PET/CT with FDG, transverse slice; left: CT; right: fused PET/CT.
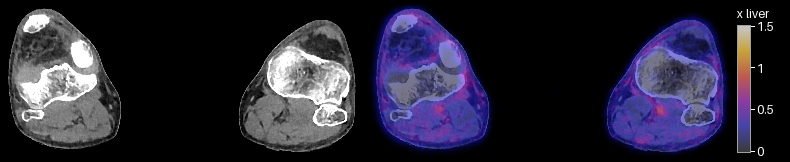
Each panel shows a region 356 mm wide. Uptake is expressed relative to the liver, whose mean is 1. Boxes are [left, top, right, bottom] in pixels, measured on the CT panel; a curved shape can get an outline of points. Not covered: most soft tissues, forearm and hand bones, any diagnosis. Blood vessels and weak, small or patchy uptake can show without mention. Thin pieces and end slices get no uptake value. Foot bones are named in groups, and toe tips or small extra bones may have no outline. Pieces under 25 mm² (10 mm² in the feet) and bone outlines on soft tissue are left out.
Knee region.
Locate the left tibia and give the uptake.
At [268, 45, 350, 104]; mean uptake 0.1 times the liver's.
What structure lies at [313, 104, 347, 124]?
Left fibula, mean uptake 0.1 times the liver's.
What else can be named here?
Right fibula: [22, 108, 44, 120]
Right tibia: [18, 62, 97, 109]; mean uptake 0.1 times the liver's
Right patella: [22, 13, 51, 31]
Right femur: [69, 39, 92, 67]